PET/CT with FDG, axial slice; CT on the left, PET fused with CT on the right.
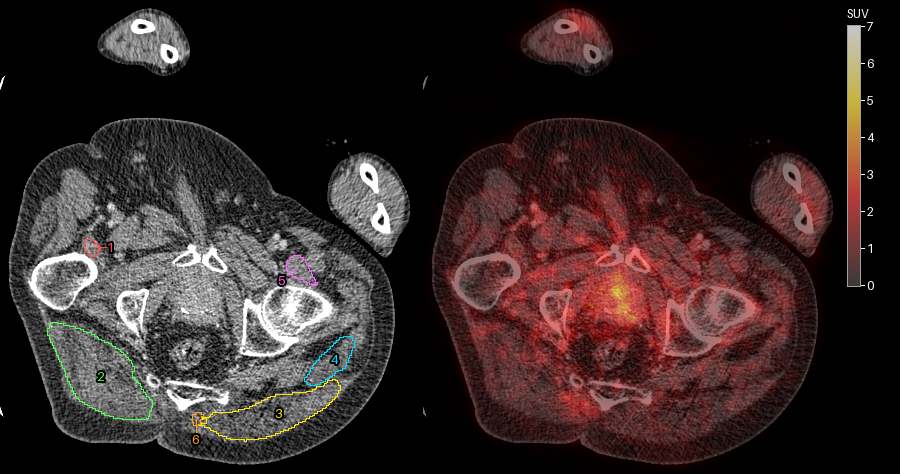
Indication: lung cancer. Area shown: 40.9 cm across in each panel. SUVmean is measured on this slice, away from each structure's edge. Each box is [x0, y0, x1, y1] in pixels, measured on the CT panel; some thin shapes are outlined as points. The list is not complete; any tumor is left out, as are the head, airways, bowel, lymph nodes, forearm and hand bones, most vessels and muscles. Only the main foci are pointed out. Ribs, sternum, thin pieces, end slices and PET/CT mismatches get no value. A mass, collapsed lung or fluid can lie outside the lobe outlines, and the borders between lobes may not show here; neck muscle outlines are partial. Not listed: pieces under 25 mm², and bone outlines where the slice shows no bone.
The slice passes through the pelvis.
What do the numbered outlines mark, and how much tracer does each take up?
1: right iliopsoas
2: right gluteus maximus, SUVmean 0.9
3: left gluteus maximus, SUVmean 0.7
4: left gluteus medius, SUVmean 0.9
5: left iliopsoas, SUVmean 0.9
6: left deep back muscles
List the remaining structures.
Left gluteus minimus: [316, 331, 328, 342]
Left hip bone: [241, 299, 297, 356] and [202, 246, 226, 273]; SUVmean 1.3
Right hip bone: [116, 288, 148, 336] and [172, 245, 200, 267]; SUVmean 1.5
Sacrum: [166, 380, 228, 410] and [147, 374, 160, 387]; SUVmean 0.9
Left femur: [262, 284, 335, 334]; SUVmean 0.9
Right femur: [29, 252, 97, 310] and [116, 300, 119, 310]; SUVmean 0.7